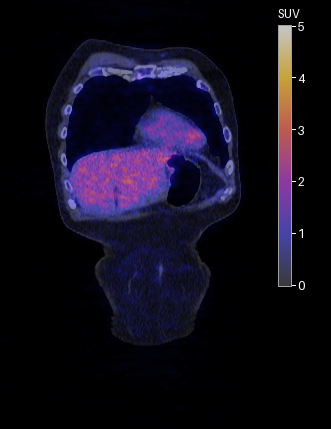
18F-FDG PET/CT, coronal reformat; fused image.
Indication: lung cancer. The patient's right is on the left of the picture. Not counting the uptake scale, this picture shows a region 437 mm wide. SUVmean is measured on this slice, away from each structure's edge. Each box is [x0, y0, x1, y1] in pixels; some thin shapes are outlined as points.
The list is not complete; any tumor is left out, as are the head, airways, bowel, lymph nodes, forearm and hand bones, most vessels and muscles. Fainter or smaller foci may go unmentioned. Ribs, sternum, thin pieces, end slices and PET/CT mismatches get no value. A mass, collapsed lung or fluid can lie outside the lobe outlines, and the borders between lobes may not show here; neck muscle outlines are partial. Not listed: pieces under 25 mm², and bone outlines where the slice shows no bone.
The plane lies in the front part of the trunk.
Liver [70, 148, 172, 216]: mean SUV 1.8. The lower lobe of the right lung is at outline 80,150 92,151 77,156 68,168 67,155 75,154. Middle lobe of the right lung [67, 97, 146, 154]: mean SUV 0.2. Upper lobe of the left lung outline 173,77 191,79 198,90 205,92 210,97 219,128 226,142 227,156 224,164 222,164 222,157 218,153 211,151 206,133 191,117 182,111 166,106 152,95 149,81 166,81: mean SUV 0.2. The upper lobe of the right lung is at [77, 77, 148, 104], mean SUV 0.2. Stomach with its contents, [164, 154, 200, 207], mean SUV 0.4. The heart muscle is at [185, 127, 205, 147]. The left ventricle is at [195, 137, 199, 141]. Right ventricle [141, 107, 191, 149]: mean SUV 1.4. Sternum: [134, 64, 155, 78]. The right ribs are at [88, 66, 100, 76] and [73, 84, 81, 93] and [65, 105, 70, 113] and [61, 127, 66, 138] and [61, 154, 66, 164] and [65, 180, 72, 188] and [68, 199, 74, 207]. Left ribs at [200, 81, 208, 89] and [214, 103, 219, 113] and [223, 127, 230, 140] and [227, 159, 232, 173].